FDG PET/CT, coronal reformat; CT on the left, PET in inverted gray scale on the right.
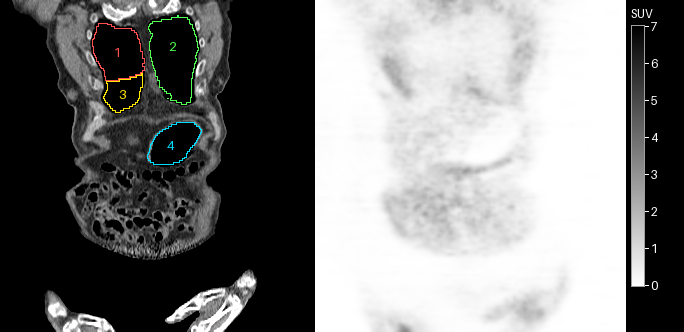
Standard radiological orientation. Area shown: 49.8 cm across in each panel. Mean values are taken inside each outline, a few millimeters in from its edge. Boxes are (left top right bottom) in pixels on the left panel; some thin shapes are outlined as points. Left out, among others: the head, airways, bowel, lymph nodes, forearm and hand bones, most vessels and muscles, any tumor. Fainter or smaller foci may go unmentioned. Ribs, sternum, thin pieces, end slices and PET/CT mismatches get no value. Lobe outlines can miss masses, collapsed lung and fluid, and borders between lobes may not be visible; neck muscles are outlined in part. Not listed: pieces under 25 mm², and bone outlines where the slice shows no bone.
The plane lies in the front part of the trunk.
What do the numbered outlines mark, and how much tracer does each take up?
1: right upper lobe, SUVmean 0.4
2: left upper lobe, SUVmean 0.5
3: right middle lobe, SUVmean 0.6
4: stomach, SUVmean 0.1
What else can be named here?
Left clavicle: (149 0 154 7)
Sternum: (127 8 134 14)
Right ribs: (102 4 114 18) and (91 15 97 22) and (88 32 92 38) and (87 53 97 65)
Left ribs: (167 0 179 12) and (185 8 191 14) and (194 23 198 31) and (199 39 203 48) and (194 62 203 76) and (199 84 205 91)